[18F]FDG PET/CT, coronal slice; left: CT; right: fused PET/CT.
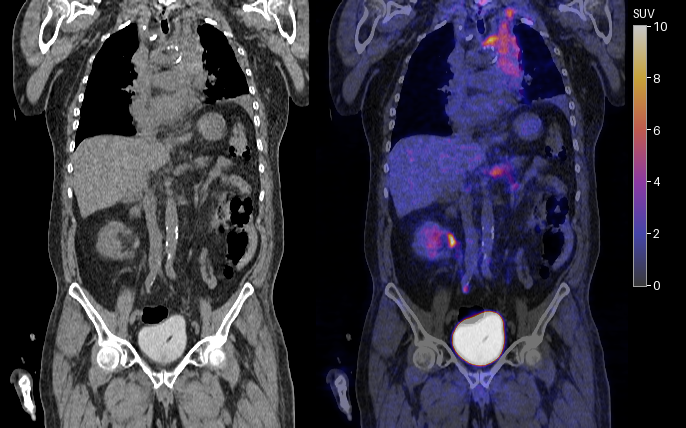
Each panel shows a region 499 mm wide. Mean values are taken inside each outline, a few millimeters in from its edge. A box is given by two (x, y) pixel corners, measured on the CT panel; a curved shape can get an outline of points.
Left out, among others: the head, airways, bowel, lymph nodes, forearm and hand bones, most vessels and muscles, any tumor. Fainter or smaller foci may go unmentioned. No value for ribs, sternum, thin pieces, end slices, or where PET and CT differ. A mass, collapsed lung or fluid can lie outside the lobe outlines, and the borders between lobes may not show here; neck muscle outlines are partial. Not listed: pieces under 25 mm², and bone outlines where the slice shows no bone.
The plane lies in the middle of the trunk.
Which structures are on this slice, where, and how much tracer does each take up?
| Structure | Location | Uptake |
|---|---|---|
| urinary bladder | (154, 355)-(173, 363) | over SUV 10, where the scale ends |
| gallbladder | (122, 197)-(126, 200) | - |
| right kidney | (96, 222)-(133, 258) | SUVmean about 2.7 |
| liver | (73, 133)-(191, 217) | SUVmean about 1.8 |
| right lower lobe | (75, 111)-(134, 147) and (83, 84)-(114, 104) | SUVmean about 0.3 |
| right middle lobe | (80, 77)-(128, 119) | SUVmean about 0.4 |
| left upper lobe | (210, 62)-(248, 100) and (202, 24)-(237, 65) | SUVmean about 0.6 |
| right upper lobe | (89, 24)-(135, 80) | SUVmean about 0.5 |
| pancreas | (194, 158)-(208, 166) | SUVmean about 1.2 |
| stomach | (196, 113)-(224, 142) | SUVmean about 1.6 |
| left atrium | (149, 92)-(189, 123) | SUVmean about 1.4 |
| right atrium | (130, 98)-(154, 129) | SUVmean about 1.5 |
| aorta | (165, 195)-(177, 254) and (161, 53)-(187, 65) | SUVmean about 1.3 |
| left common iliac artery | (165, 255)-(174, 277) | SUVmean about 1.8 |
| left iliac artery | (192, 321)-(198, 326) | - |
| right iliac artery | outline (161, 257) (160, 264) (156, 270) (156, 275) (154, 276) (149, 290) (146, 290) (146, 276) and (134, 310)-(140, 314) | - |
| left external iliac vein | (194, 325)-(199, 333) | - |
| right iliac vein | (129, 312)-(135, 324) | - |
| right common iliac vein | (149, 263)-(154, 269) | - |
| inferior vena cava | (139, 171)-(161, 262) and (136, 124)-(156, 144) | SUVmean about 1.2 |
| pulmonary artery | (152, 66)-(190, 87) | SUVmean about 1.5 |
| left gluteus medius | (253, 302)-(259, 328) | - |
| right gluteus medius | (56, 308)-(74, 344) | SUVmean about 0.4 |
| left gluteus minimus | (235, 302)-(253, 335) | SUVmean about 0.5 |
| right gluteus minimus | (72, 298)-(89, 343) | SUVmean about 0.3 |
| left iliopsoas | outline (238, 287) (240, 287) (238, 297) (231, 309) (221, 319) (217, 329) (213, 333) (202, 335) (200, 302) (202, 300) (208, 302) (213, 312) (231, 297) and (221, 353)-(238, 384) | SUVmean about 0.2 |
| right iliopsoas | (87, 293)-(130, 337) and (89, 370)-(105, 388) | SUVmean about 0.2 |
| left ilium, acetabulum and pubic bone | outline (246, 282) (249, 282) (252, 287) (251, 294) (244, 298) (237, 314) (231, 321) (225, 341) (215, 344) (210, 349) (206, 363) (202, 365) (186, 363) (174, 379) (172, 388) (166, 386) (165, 374) (173, 372) (199, 340) (206, 336) (215, 335) (225, 315) (236, 303) | SUVmean about 0.2 |
| right hip bone | outline (73, 282) (78, 283) (81, 292) (99, 315) (104, 326) (114, 336) (118, 336) (128, 342) (134, 349) (137, 358) (146, 368) (155, 374) (162, 375) (162, 382) (157, 388) (154, 388) (154, 383) (149, 378) (149, 375) (143, 371) (139, 363) (132, 363) (124, 367) (120, 356) (117, 356) (111, 348) (103, 348) (98, 343) (98, 334) (93, 321) (79, 300) (69, 294) (69, 287) | SUVmean about 0.2 |
| right clavicle | (92, 0)-(99, 1) | - |
| left femur | (209, 349)-(224, 365) | SUVmean about 0.0 |
| right femur | (96, 347)-(118, 369) | SUVmean about 0.1 |
| left humerus | (267, 0)-(295, 44) | SUVmean about 0.5 |
| right humerus | (39, 0)-(69, 53) | SUVmean about 0.5 |
| left scapula | (243, 0)-(270, 20) | SUVmean about 1.0 |
| right scapula | (66, 0)-(94, 22) | SUVmean about 0.8 |
| vertebra | (159, 0)-(174, 5) | - |
| right ribs | (118, 21)-(129, 29) and (101, 34)-(109, 40) and (90, 56)-(93, 63) and (82, 77)-(87, 83) and (79, 94)-(82, 100) and (74, 109)-(78, 115) and (73, 120)-(78, 129) and (70, 141)-(74, 151) and (68, 165)-(71, 172) and (68, 188)-(71, 196) | - |
| left ribs | (205, 19)-(215, 23) and (224, 32)-(231, 37) and (238, 49)-(243, 53) and (246, 69)-(249, 76) and (249, 86)-(253, 95) and (253, 101)-(257, 110) and (254, 116)-(258, 127) and (257, 141)-(262, 149) and (260, 165)-(262, 172) and (260, 191)-(262, 200) | - |
Increased uptake in or close to the urinary bladder lies at (136, 312)-(188, 365); peak over SUV 10, where the scale ends. Increased uptake in or close to the right kidney lies at (112, 244)-(116, 247), (115, 231)-(123, 243) and (131, 233)-(140, 247); brightest of these: peak over SUV 10, where the scale ends.
Increased uptake in the chest, left of the midline covers (165, 8)-(206, 80) (peak SUV 9.2 in this picture). There is a focus of increased uptake at the edge of the right iliac artery (peak SUV 5.0 in this picture), at (147, 287)-(151, 290). A focus of increased uptake lies at the edge of the spine, at (161, 0)-(168, 7); peak SUV 4.5 in this picture. There is a focus of increased uptake in the lower neck or upper chest, left of the midline, next to a left rib (peak SUV 3.0 in this picture), at (209, 17)-(217, 22). There is a focus of increased uptake in the chest, left of the midline (peak SUV 2.9 in this picture), at (197, 83)-(201, 85). A focus of increased uptake lies in the chest, left of the midline, at (203, 88)-(206, 95); peak SUV 2.9 in this picture. At the edge of a vertebra, degenerative change or muscle can take up FDG; infection, inflammation or a tumor can look the same.
There is also increased uptake at (136, 317)-(153, 344) and (174, 167)-(188, 175) (brightest of these: peak over SUV 10, where the scale ends).